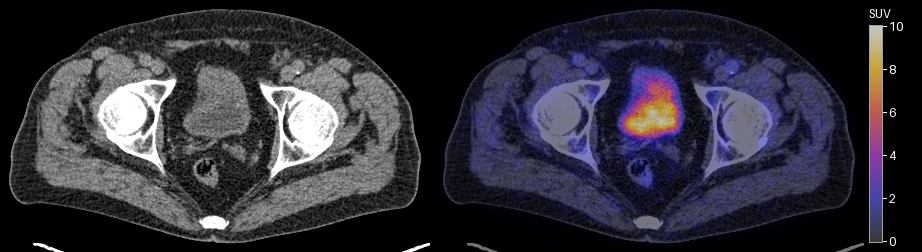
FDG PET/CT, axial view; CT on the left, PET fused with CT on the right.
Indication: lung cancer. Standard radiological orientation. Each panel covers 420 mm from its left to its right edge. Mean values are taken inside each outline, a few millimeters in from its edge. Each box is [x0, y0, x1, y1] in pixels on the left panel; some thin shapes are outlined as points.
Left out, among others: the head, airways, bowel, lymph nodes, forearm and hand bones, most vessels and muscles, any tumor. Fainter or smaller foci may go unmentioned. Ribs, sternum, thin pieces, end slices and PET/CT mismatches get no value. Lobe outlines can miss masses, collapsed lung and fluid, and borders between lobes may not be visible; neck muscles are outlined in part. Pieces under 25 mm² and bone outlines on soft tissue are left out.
Pelvic level.
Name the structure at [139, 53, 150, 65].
Right external iliac or femoral artery.
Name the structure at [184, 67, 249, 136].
Urinary bladder, peak SUV 9.9 in this picture.
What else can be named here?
Right gluteus minimus: outline 82,80 85,81 84,108 104,138 102,143 94,140 77,119 74,93; SUVmean 0.8
Right gluteus medius: [39, 81, 78, 149]; SUVmean 0.9
Right iliopsoas: [100, 53, 144, 80]; SUVmean 0.8
Left external iliac or femoral artery: [293, 60, 304, 74]
Right hip bone around the acetabulum: [110, 80, 175, 168]; SUVmean 0.9
Right femur: [97, 91, 147, 135]; SUVmean 0.6
Left gluteus minimus: [337, 95, 364, 149]; SUVmean 0.5
Right external iliac or femoral vein: [151, 60, 164, 74]
Left external iliac or femoral vein: [280, 66, 293, 80]
Left gluteus medius: [353, 107, 393, 160]; SUVmean 0.8
Left femur: [288, 99, 338, 144]; SUVmean 0.5
Left iliopsoas: [297, 66, 339, 91]; SUVmean 0.9
Coccyx or lowest sacrum: [202, 217, 226, 228]
Left gluteus maximus: outline 385,156 392,163 392,174 379,188 340,194 255,226 243,228 237,223 243,210 285,184 352,166 357,161 379,160; SUVmean 0.7
Right gluteus maximus: outline 46,149 115,164 153,181 186,209 189,226 176,225 149,209 98,189 51,182 40,171 40,156; SUVmean 0.6
Left hip bone around the acetabulum: outline 260,83 270,87 295,87 307,92 306,99 293,116 296,128 311,138 332,138 330,145 313,159 285,166 272,177 271,169 279,154 279,118 277,110 263,95; SUVmean 1.0
On PET there is increased uptake at [189, 81, 244, 137], in or next to the urinary bladder (peak SUV 9.9 in this picture).